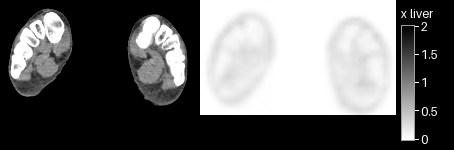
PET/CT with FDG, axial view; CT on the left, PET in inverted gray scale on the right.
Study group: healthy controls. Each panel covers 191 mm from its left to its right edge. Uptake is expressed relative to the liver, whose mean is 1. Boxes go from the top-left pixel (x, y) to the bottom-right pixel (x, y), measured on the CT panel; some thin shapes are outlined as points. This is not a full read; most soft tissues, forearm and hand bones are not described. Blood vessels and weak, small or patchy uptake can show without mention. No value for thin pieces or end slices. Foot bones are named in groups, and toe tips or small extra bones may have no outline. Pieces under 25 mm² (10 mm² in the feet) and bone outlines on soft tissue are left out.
Ankle or foot level.
Left tarsal and metatarsal bones, (136, 17) to (183, 84), mean uptake 0.1 times the liver's. Right metatarsal bones, (11, 12) to (63, 77), mean uptake 0.1 times the liver's.